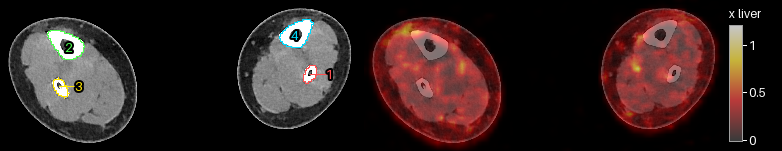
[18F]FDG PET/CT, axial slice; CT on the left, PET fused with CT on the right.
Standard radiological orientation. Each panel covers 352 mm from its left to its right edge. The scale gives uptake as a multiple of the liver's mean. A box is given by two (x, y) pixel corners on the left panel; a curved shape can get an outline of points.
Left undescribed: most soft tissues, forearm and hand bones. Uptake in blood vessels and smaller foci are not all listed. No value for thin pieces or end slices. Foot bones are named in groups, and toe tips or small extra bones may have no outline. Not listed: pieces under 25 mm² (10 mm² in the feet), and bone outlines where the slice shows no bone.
The slice passes through the lower legs.
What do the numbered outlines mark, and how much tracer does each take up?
1: left fibula
2: right tibia, mean uptake 0.1 times the liver's
3: right fibula
4: left tibia, mean uptake 0.1 times the liver's